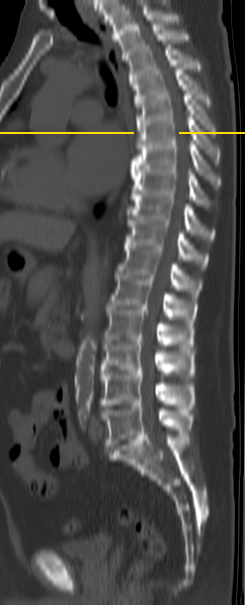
Sagittal CT along the spine; the yellow line, broken over the vertebra, marks the level of the next picture.
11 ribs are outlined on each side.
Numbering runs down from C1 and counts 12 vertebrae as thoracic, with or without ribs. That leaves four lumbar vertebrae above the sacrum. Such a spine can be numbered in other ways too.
The line crosses the T6 vertebral body.
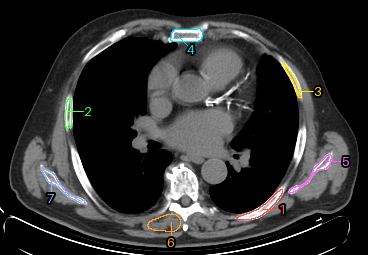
Transverse CT slice, soft-tissue window.
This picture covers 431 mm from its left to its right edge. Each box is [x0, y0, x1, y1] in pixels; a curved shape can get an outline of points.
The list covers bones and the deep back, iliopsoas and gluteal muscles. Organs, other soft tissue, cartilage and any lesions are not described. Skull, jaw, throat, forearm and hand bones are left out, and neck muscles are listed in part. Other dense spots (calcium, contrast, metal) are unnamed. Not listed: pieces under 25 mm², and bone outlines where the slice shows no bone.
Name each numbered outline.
1: left 6th rib
2: right 5th rib
3: left 4th rib
4: sternum
5: left scapula
6: right deep back muscles
7: right scapula
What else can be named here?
T6 vertebra: [169, 165, 197, 200] and [170, 204, 211, 219]
Left 5th rib: [294, 130, 305, 164]
Right 4th rib: [84, 42, 105, 60]
Right 6th rib: outline 75,152 91,187 90,195 94,201 83,187 75,170 73,161 73,153
Left deep back muscles: [189, 214, 221, 231]